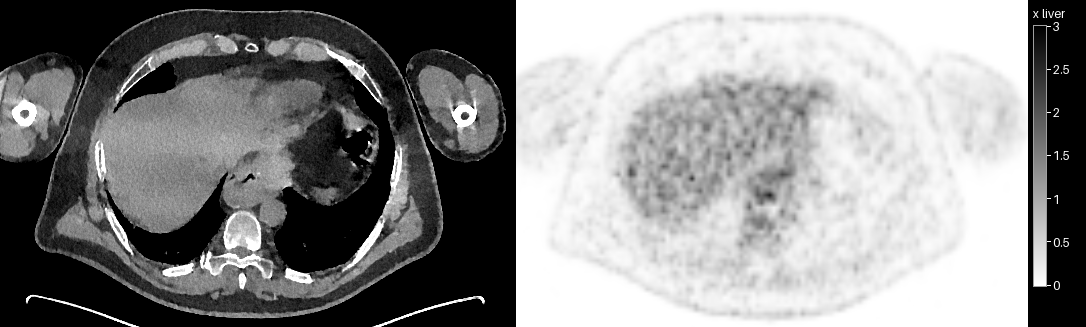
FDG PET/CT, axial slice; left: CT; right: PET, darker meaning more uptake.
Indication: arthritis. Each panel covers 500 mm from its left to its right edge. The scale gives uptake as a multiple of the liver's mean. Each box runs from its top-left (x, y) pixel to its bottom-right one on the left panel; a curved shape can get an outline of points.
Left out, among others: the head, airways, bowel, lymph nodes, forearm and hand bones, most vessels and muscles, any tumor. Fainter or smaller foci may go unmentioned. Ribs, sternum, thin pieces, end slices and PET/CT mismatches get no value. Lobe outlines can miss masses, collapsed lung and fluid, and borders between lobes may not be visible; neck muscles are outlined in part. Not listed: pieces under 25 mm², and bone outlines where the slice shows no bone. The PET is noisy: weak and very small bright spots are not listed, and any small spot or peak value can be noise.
Lower chest and upper abdomen.
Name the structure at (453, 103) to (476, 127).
Left humerus, about 0.2 x liver.
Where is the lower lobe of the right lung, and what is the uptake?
Outline (221, 183) (218, 205) (225, 216) (208, 244) (186, 263) (159, 262) (141, 254) (130, 242) (112, 207) (112, 203) (132, 228) (153, 235) (171, 234) (189, 224); about 0.4 x liver.
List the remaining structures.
Stomach with its contents: (269, 146) to (295, 174)
Spleen: (316, 188) to (340, 202)
Right paraspinal muscles: (181, 267) to (236, 291); about 0.4 x liver
Left ribs: outline (363, 67) (379, 92) (379, 102) (363, 83) (355, 77) (357, 72) (363, 71) (361, 69) and (391, 149) to (400, 188) and outline (380, 220) (384, 222) (376, 239) (359, 260) (348, 266) (357, 257) (358, 250) and (283, 268) to (313, 282)
Left paraspinal muscles: (248, 269) to (299, 296); about 0.5 x liver
Liver: (104, 77) to (281, 231); here 1.0 times the whole liver's mean
Right ventricle: (288, 84) to (311, 100)
IVC: (217, 158) to (234, 170)
Lower lobe of the left lung: (275, 122) to (393, 271); about 0.2 x liver
Middle lobe of the right lung: (121, 63) to (174, 101)
Sternum: (247, 44) to (256, 50)
Upper lobe of the left lung: (355, 80) to (387, 122)
Aorta: (259, 200) to (286, 227); about 0.8 x liver
Right humerus: (12, 100) to (36, 125); about 0.2 x liver
Right ribs: outline (149, 58) (150, 66) (154, 69) (143, 75) (122, 95) (117, 97) (127, 80) and (95, 141) to (105, 179) and outline (106, 207) (113, 210) (114, 217) (125, 233) (126, 243) (131, 252) (117, 236) (111, 221) (107, 217) (104, 209) and outline (209, 253) (212, 256) (206, 267) (198, 265) (193, 270) (177, 276) (163, 274) (164, 269) (198, 264) (202, 257)
Vertebrae (parts of two levels): (222, 212) to (261, 250) and (209, 254) to (272, 277) and (239, 274) to (244, 288); about 1.0 x liver